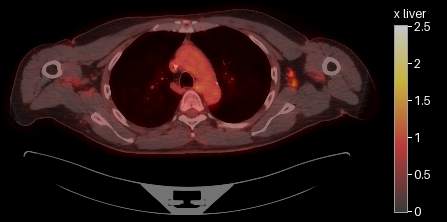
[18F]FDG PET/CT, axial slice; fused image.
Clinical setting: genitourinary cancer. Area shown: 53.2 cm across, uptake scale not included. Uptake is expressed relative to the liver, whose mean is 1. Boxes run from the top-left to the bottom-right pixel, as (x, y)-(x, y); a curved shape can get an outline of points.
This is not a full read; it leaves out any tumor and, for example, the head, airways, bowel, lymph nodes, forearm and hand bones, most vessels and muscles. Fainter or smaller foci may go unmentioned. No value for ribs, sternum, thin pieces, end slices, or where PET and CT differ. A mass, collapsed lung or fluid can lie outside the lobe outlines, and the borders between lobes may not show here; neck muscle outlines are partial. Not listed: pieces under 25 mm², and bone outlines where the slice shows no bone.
Chest.
| Structure | Location | Uptake |
|---|---|---|
| lower lobe of the left lung | (209, 102)-(259, 122) | about 0.2 x liver |
| upper lobe of the left lung | (191, 29)-(269, 104) | about 0.2 x liver |
| upper lobe of the right lung | (110, 32)-(182, 125) | about 0.2 x liver |
| aorta | (179, 47)-(220, 101) | about 1.0 x liver |
| left paraspinal muscles | (196, 122)-(218, 139) | about 0.3 x liver |
| right paraspinal muscles | (168, 123)-(189, 141) | about 0.3 x liver |
| left humerus | (322, 57)-(340, 75) | about 0.2 x liver |
| right humerus | (42, 60)-(61, 77) | about 0.2 x liver |
| left scapula | outline (286, 103) (293, 105) (293, 108) (290, 111) (276, 115) (271, 119) (264, 130) (252, 134) (253, 132) (263, 128) (269, 119) (274, 116) | - |
| right scapula | outline (95, 112) (98, 113) (121, 137) (131, 138) (132, 140) (130, 142) (123, 139) (109, 126) (99, 124) (93, 120) (92, 114) | - |
| sternum | (175, 21)-(196, 31) | - |
| vertebra | (180, 91)-(203, 110) and outline (200, 115) (204, 115) (205, 118) (197, 122) (192, 129) (189, 124) (179, 119) (179, 117) (194, 119) | about 0.7 x liver |
| right ribs | (109, 52)-(121, 68) and (104, 85)-(110, 98) and (113, 109)-(127, 125) | - |
| left ribs | (249, 35)-(267, 52) and (271, 67)-(276, 82) and (265, 91)-(273, 108) and (219, 123)-(246, 127) | - |